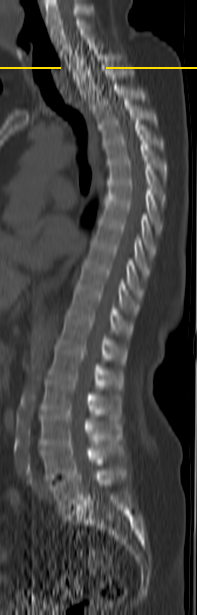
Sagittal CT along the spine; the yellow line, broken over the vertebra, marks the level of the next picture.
Level: C6.
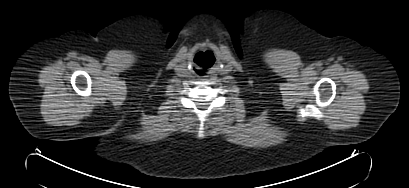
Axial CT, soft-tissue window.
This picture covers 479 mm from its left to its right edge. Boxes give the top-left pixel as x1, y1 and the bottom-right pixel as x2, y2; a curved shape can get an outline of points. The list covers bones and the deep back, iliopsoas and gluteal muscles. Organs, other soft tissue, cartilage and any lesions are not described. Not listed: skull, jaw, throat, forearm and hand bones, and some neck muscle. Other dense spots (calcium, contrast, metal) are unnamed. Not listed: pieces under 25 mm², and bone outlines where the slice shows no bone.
Anatomy:
Part of C5: x1=196 y1=82 x2=206 y2=85
C6 vertebra: x1=181 y1=86 x2=226 y2=100
Part of C7: outline 220,97 224,98 224,101 214,104 204,114 201,126 202,134 199,136 199,117 196,110 188,104 183,104 181,99 185,98 192,102 196,109 205,111 214,100
Left humerus: x1=314 y1=78 x2=335 y2=106
Right humerus: x1=71 y1=70 x2=90 y2=95
Left scapula: x1=305 y1=106 x2=320 y2=116
Left deep back muscles (part): x1=207 y1=111 x2=229 y2=132
Right deep back muscles (part): x1=172 y1=110 x2=195 y2=129